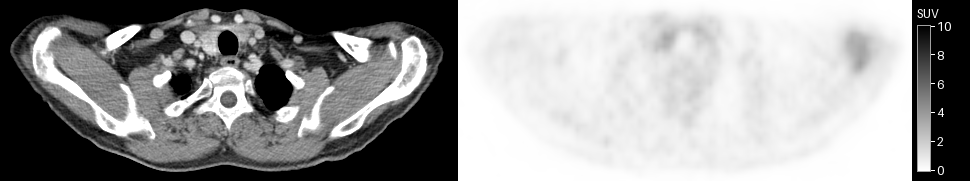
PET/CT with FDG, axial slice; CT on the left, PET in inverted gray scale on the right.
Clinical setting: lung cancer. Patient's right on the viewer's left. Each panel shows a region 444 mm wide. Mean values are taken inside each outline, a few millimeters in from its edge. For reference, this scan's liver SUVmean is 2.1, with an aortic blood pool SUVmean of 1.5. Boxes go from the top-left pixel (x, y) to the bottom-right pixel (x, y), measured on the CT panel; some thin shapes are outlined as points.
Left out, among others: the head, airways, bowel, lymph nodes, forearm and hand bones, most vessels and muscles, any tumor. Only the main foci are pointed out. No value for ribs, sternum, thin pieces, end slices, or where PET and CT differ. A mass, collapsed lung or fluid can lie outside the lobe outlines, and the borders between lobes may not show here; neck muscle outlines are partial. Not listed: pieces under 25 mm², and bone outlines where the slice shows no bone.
The slice passes through the thoracic inlet.
| Structure | Location | Uptake |
|---|---|---|
| left upper lobe | (257, 66) to (291, 108) | SUVmean 0.3, well below the liver |
| right upper lobe | (172, 77) to (190, 93) | - |
| left thyroid lobe | (220, 24) to (249, 43) | - |
| right thyroid lobe | (200, 25) to (219, 55) | - |
| left deep back muscles | (232, 115) to (262, 142) | SUVmean 0.6 |
| right deep back muscles | (189, 112) to (223, 140) | SUVmean 0.6 |
| left clavicle | (333, 32) to (396, 60) | SUVmean 0.7 |
| right clavicle | outline (132, 25) (139, 25) (140, 28) (104, 55) (99, 54) (100, 44) (107, 37) | SUVmean 0.5 |
| left scapula | outline (412, 37) (419, 41) (425, 53) (425, 70) (418, 83) (407, 94) (375, 107) (352, 131) (330, 135) (331, 129) (393, 82) (401, 68) (402, 44) and outline (326, 88) (332, 91) (321, 101) (319, 108) (321, 125) (317, 129) (301, 129) (305, 111) (308, 110) (310, 113) | SUVmean 1.2 |
| right scapula | outline (48, 28) (57, 29) (63, 39) (59, 70) (118, 119) (124, 118) (128, 111) (127, 94) (122, 89) (125, 87) (132, 93) (137, 114) (149, 123) (152, 135) (146, 130) (120, 135) (105, 129) (87, 102) (47, 79) (38, 70) (34, 48) (39, 36) | SUVmean 0.8 |
| vertebrae (parts of two levels) | (209, 68) to (243, 82) and outline (240, 84) (253, 111) (241, 111) (228, 127) (216, 111) (195, 114) (194, 109) (207, 101) (215, 88) | SUVmean 1.4 |
| right ribs | (154, 72) to (170, 87) and outline (206, 79) (210, 84) (208, 91) (176, 116) (166, 111) (177, 101) (192, 96) (201, 88) | - |
| left ribs | (286, 72) to (303, 88) and (246, 81) to (251, 91) and (277, 108) to (296, 120) | - |
There is a focus of increased uptake at the level of the lower neck or upper chest, 17 cm left of the midline, next to the left scapula and the left clavicle (peak SUV 3.4 in this picture), at (391, 35) to (405, 68). There is a focus of increased uptake in the right thyroid lobe (peak SUV 3.3 in this picture), at (205, 34) to (214, 46).